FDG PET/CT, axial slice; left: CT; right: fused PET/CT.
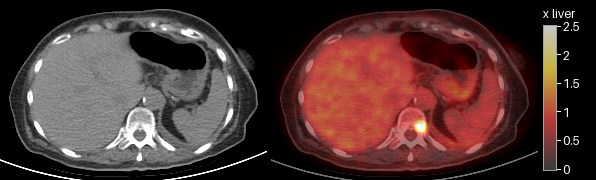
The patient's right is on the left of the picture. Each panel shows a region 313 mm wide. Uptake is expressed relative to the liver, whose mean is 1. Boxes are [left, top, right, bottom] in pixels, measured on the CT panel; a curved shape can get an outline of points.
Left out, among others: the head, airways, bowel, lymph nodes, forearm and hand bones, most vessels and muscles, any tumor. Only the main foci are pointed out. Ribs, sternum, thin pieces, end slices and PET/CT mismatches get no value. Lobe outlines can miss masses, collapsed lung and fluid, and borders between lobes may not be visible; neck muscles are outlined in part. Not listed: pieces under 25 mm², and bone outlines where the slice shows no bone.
Abdomen.
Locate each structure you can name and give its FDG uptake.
Liver [33, 33, 142, 150]: here 1.0 times the whole liver's mean. Spleen, [173, 69, 227, 145], about 0.8 x liver. Stomach with its contents [128, 30, 208, 100]: about 0.5 x liver. Aorta [143, 89, 164, 109]: about 0.8 x liver. Left paraspinal muscles [143, 148, 180, 161]: about 0.4 x liver. Right paraspinal muscles, [97, 148, 135, 160], about 0.4 x liver. The vertebra is at [119, 108, 156, 148], about 0.8 x liver away from the focus. Right ribs at [53, 35, 69, 43] and [35, 60, 41, 71] and [28, 91, 31, 103] and [34, 122, 43, 136] and [106, 128, 126, 148] and [62, 149, 79, 156]. The left ribs are at [187, 30, 201, 37] and [217, 49, 225, 61] and [228, 76, 232, 88] and [225, 109, 232, 124] and [152, 130, 174, 150] and [195, 143, 210, 153].
A focus of increased uptake lies in the spine, at [145, 122, 154, 130]; peak above the display maximum of 2.5 x liver.